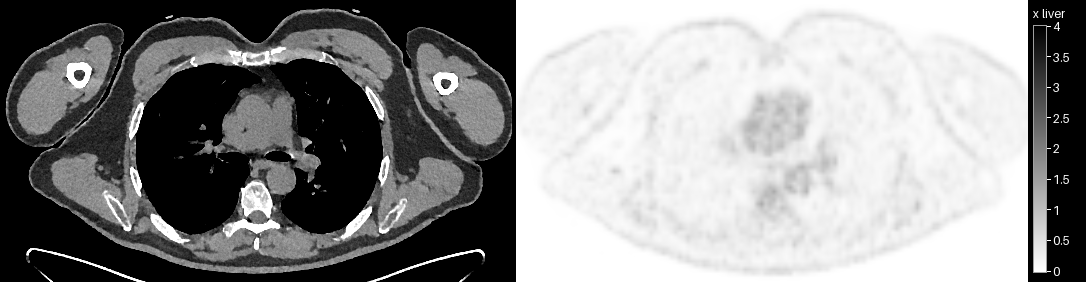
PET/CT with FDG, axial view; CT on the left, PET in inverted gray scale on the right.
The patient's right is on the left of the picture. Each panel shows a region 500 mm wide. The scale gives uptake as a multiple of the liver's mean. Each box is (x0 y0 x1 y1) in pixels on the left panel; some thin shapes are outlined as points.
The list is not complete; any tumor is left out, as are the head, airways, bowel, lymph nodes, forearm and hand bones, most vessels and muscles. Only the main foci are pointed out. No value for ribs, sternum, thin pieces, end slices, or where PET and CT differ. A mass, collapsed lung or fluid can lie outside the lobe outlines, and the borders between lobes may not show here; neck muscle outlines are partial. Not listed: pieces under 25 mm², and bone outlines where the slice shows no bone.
Thoracic level.
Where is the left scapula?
At (381 200 406 232).
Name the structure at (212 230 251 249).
Right deep back muscles, mean uptake 0.3 times the liver's.
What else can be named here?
Left upper lobe: (272 58 381 177); mean uptake 0.2 times the liver's
Right lower lobe: (153 166 249 234); mean uptake 0.2 times the liver's
Left ribs: (320 52 331 61) and (366 85 384 118) and (380 156 388 184) and (341 207 371 238)
Right humerus: (66 61 91 87); mean uptake 0.1 times the liver's
Left lower lobe: (281 167 377 232); mean uptake 0.2 times the liver's
Vertebrae (parts of two levels): (241 183 271 216) and (224 221 278 234) and (253 240 258 248); mean uptake 0.9 times the liver's
Right scapula: outline 104,192 111,195 122,206 131,226 129,229 124,228 116,219 104,197
Right ribs: (184 59 196 66) and (129 102 142 138) and (131 167 140 195) and outline 151,213 170,225 178,238 187,240 175,241 167,237 155,226
Left humerus: (434 71 458 94); mean uptake 0.1 times the liver's
Pulmonary artery: (234 95 291 151) and (304 156 319 169); mean uptake 0.8 times the liver's
Aorta: (236 95 268 123) and (267 164 295 194); mean uptake 0.8 times the liver's
Right upper lobe: (136 63 260 205); mean uptake 0.2 times the liver's
Left deep back muscles: (261 232 303 251); mean uptake 0.4 times the liver's
Sternum: (240 51 271 65)